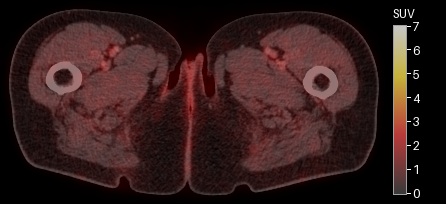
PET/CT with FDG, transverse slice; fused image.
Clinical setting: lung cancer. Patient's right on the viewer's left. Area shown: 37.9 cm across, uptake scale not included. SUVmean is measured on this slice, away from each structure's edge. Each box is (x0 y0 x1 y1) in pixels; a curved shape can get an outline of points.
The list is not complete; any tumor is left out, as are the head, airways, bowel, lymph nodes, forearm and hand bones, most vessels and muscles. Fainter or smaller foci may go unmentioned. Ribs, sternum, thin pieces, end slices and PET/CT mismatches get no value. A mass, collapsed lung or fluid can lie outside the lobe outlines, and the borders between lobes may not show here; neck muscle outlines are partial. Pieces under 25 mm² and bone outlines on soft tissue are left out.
Upper thighs.
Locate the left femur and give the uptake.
At (303 65 337 98); SUVmean 0.7.
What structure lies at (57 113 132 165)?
Right gluteus maximus, SUVmean 0.7.
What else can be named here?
Right femur: (46 61 81 94); SUVmean 0.7
Left gluteus maximus: (251 113 329 168); SUVmean 0.7